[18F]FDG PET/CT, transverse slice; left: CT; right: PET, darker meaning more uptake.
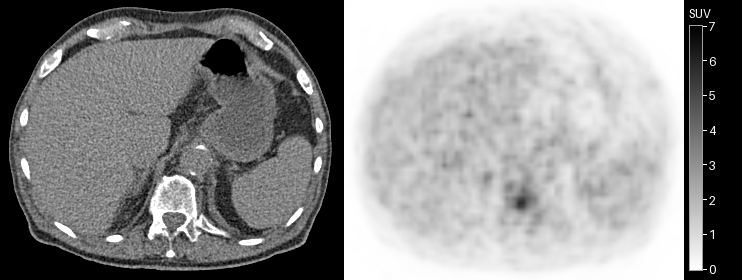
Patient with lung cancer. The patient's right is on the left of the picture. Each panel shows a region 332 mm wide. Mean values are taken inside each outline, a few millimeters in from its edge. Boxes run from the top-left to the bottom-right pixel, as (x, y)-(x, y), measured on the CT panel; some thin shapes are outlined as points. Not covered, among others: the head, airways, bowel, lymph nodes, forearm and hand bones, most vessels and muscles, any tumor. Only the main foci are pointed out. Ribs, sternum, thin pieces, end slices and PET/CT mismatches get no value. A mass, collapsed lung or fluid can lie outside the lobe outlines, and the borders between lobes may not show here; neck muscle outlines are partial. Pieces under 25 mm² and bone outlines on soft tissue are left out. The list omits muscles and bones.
Abdomen.
Right adrenal gland: (130, 168)-(149, 195). Liver, (25, 37)-(213, 233), SUVmean about 1.8. Spleen, (231, 134)-(312, 227), SUVmean about 1.8. Stomach, (194, 37)-(275, 161), SUVmean about 1.1. Aorta (180, 147)-(212, 173): SUVmean about 1.9. Inferior vena cava (133, 144)-(159, 167): SUVmean about 1.5.
There is a focus of increased uptake in the spine (peak SUV 5.7 in this picture), at (171, 195)-(185, 209).